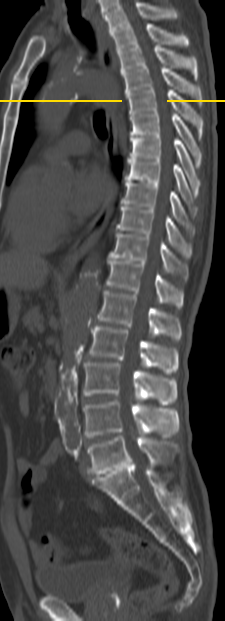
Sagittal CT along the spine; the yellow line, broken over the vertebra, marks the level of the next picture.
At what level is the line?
The line crosses the T5 vertebral body.
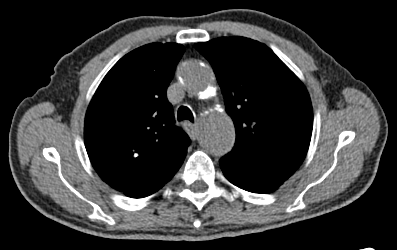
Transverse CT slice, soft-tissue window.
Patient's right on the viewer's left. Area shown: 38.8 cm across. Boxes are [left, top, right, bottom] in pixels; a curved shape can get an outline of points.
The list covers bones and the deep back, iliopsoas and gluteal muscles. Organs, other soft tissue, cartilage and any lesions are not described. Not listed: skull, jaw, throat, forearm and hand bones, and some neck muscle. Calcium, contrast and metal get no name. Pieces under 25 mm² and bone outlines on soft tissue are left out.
T5 vertebra: outline 198,151 208,155 214,168 212,181 218,188 228,191 232,201 213,196 199,208 188,197 175,193 169,197 170,191 188,189 201,194 209,188 203,179 195,179 189,184 184,179 187,161. Left 3rd rib at [272, 48, 303, 80]. Left 4th rib: [307, 115, 318, 164]. Left 5th rib: outline 218,173 230,184 247,192 269,195 272,201 258,204 235,196 231,187 218,178. The right 3rd rib is at [87, 55, 120, 99]. Right 4th rib: [76, 140, 91, 174]. Right 5th rib: [113, 194, 154, 210] and [164, 188, 169, 195]. The sternum is at [177, 29, 208, 42]. Left scapula at outline 344,131 353,132 354,136 337,151 333,168 322,180 305,191 302,207 288,211 288,206 332,166 339,135. Right scapula: outline 46,148 57,151 63,178 85,199 110,216 113,223 90,216 92,206 61,179 57,164 43,154. The left deep back muscles are at [204, 200, 238, 222]. Right deep back muscles: [159, 200, 194, 224].